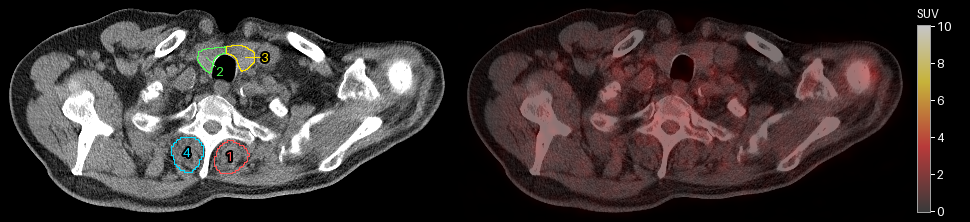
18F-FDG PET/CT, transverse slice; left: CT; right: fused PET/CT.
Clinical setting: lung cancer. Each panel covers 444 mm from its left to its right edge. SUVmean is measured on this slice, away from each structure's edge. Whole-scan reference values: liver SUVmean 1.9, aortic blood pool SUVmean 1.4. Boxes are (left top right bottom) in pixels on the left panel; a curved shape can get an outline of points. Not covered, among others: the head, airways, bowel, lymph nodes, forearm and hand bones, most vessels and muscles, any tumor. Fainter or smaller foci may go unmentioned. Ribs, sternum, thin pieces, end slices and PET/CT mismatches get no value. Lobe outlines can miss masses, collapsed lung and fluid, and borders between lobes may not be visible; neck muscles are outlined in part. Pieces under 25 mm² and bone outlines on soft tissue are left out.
The slice passes through the thoracic inlet.
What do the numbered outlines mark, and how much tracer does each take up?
1: left deep back muscles, SUVmean 0.9
2: right thyroid lobe, SUVmean 0.9, below the liver
3: left thyroid lobe, SUVmean 1.2, below the liver
4: right deep back muscles, SUVmean 0.8
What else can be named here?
Left clavicle: (286 32 324 63); SUVmean 0.3
Right clavicle: (154 30 185 57); SUVmean 0.6
Left humerus: (384 59 413 96); SUVmean 1.4
Right humerus: (66 78 87 94)
Left scapula: (338 58 381 102) and outline 359,114 380,118 382,124 352,143 334,167 319,170 321,161 360,124 and outline 330,110 333,111 332,114 309,126 308,140 304,137 299,138 299,153 295,156 292,152 288,152 292,144 290,137 296,135 308,119 and (279 146 286 160); SUVmean 1.1
Right scapula: (63 92 114 174); SUVmean 1.0
Vertebrae (parts of two levels): (197 96 233 115) and outline 200,110 210,116 229,117 233,126 249,131 253,137 250,144 230,136 217,142 210,151 204,176 200,176 205,161 204,142 195,133 176,130 192,123; SUVmean 1.6
Right ribs: (144 82 161 101) and (174 104 195 116) and (134 116 159 130)
Left ribs: (269 99 286 116) and outline 234,111 244,119 272,133 272,138 262,139 254,135 247,126 235,122